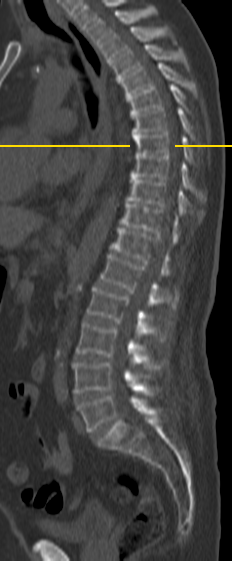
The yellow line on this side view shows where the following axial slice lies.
The line runs through the body of T8.
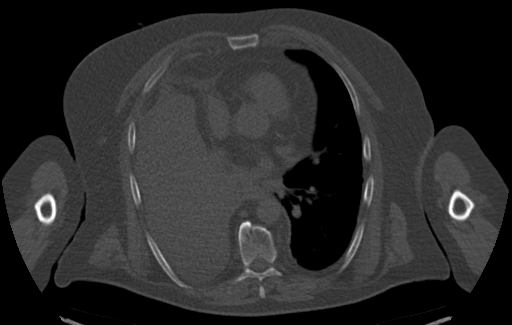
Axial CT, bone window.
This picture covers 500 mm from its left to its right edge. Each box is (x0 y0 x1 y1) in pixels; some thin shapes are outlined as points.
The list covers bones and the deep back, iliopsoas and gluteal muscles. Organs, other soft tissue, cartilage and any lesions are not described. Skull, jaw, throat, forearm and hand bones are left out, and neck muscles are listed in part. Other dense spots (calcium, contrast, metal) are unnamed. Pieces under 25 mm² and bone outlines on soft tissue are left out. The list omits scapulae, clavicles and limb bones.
Part of T7: (259 286 264 297). The T8 vertebra is at (230 224 281 285). The left rib 5 is at (335 65 359 114). Left rib 6: (363 136 370 160). The left rib 7 is at (365 176 373 206). The left rib 8 is at (338 226 362 272). Right rib 5 at (143 63 165 92). The right rib 6 is at (127 122 134 152). Right rib 7: (131 175 140 206). The right rib 8 is at outline 147,236 150,236 156,244 173,274 187,288 178,285 164,271 149,245. The sternum is at (227 34 258 48). Left paraspinal muscles: (268 279 307 295). Right paraspinal muscles at (215 279 256 298).